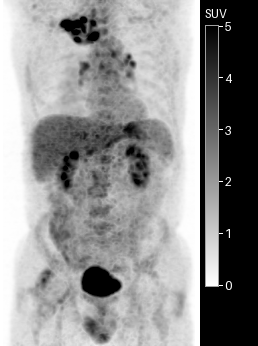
FDG PET maximum intensity projection (MIP), anterior view, from the shoulders to the upper thighs; darker means more uptake.
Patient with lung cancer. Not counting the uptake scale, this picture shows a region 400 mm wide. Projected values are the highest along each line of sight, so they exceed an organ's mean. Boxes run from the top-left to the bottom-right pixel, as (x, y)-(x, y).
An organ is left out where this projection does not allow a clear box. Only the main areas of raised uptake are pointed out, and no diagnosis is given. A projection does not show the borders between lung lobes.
Liver (27, 113)-(136, 187): projected value about SUV 3.1. The spleen is at (124, 117)-(174, 169), projected value about SUV 2.3. Left kidney, (118, 141)-(152, 195), peak over SUV 5, where the scale ends. Right kidney, (51, 147)-(80, 198), peak over SUV 5, where the scale ends. Urinary bladder (79, 266)-(121, 300): peak over SUV 5, where the scale ends.
An area of increased uptake lies in the chest, right of the midline, covering (58, 18)-(86, 43); peak over SUV 5, where the scale ends. Focal uptake in the chest, right of the midline, at (84, 18)-(99, 43): peak over SUV 5, where the scale ends. There is a focus of increased uptake in the lower chest or upper abdomen, left of the midline (peak over SUV 5, where the scale ends), at (122, 122)-(139, 139). A focus of increased uptake lies in the chest, right of the midline, at (81, 62)-(89, 70); peak SUV 4.4 in this picture.